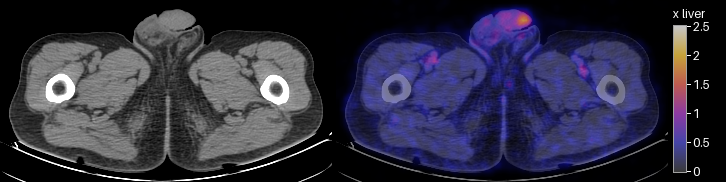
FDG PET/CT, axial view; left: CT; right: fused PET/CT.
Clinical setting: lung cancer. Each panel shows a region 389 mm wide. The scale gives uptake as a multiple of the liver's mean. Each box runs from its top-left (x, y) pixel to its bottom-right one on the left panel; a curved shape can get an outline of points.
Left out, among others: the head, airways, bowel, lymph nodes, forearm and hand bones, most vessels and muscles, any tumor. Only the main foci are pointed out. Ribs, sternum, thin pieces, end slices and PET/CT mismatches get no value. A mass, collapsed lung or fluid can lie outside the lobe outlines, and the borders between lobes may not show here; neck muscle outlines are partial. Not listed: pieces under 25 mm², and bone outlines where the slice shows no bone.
Upper thighs.
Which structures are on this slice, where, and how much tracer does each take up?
Anatomy and uptake:
Left gluteus maximus: (206, 109) to (286, 154); about 0.3 x liver
Right gluteus maximus: (46, 112) to (130, 156); about 0.3 x liver
Left femur: (260, 75) to (288, 104); about 0.2 x liver
Right femur: (45, 74) to (74, 102); about 0.2 x liver